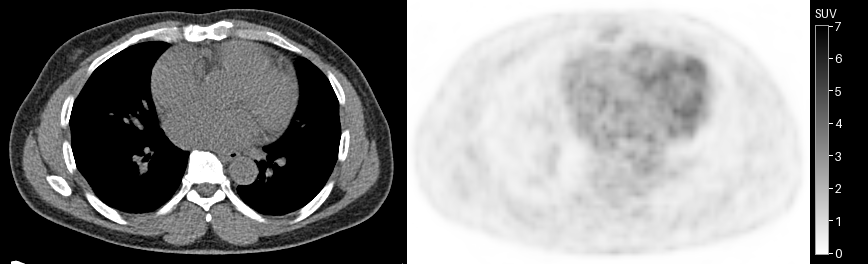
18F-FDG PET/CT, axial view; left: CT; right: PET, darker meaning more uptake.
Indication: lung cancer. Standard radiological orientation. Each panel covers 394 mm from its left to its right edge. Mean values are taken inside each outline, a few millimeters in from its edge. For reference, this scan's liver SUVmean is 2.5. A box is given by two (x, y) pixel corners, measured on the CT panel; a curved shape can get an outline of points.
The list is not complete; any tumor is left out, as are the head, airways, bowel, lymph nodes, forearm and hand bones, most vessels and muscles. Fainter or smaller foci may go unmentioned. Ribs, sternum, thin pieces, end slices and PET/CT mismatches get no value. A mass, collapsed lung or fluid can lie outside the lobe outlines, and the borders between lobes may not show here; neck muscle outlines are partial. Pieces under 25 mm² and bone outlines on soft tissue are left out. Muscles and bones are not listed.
The slice passes through the chest.
Left lower lobe (238, 144)-(335, 214): SUVmean about 0.7, well below the liver. Right lower lobe (75, 129)-(188, 212): SUVmean about 0.6, well below the liver. Right middle lobe, (70, 41)-(168, 157), SUVmean about 0.6, well below the liver. The left upper lobe is at (275, 58)-(340, 159), SUVmean about 0.7, well below the liver. Myocardium outline (262, 64) (283, 67) (297, 81) (298, 99) (291, 119) (274, 134) (262, 132) (258, 124) (272, 118) (284, 103) (286, 92) (281, 81) (277, 77) (267, 77) (254, 86) (232, 82) (232, 76): SUVmean about 3.2, above the liver. Left atrium (167, 107)-(254, 149): SUVmean about 2.1, below the liver. Right atrium (152, 52)-(198, 112): SUVmean about 2.0, below the liver. Left ventricle (224, 78)-(285, 123): SUVmean about 2.6, similar to the liver. The right ventricle is at (186, 41)-(271, 77), SUVmean about 2.0, below the liver. Aorta (229, 156)-(258, 185): SUVmean about 1.9, below the liver.